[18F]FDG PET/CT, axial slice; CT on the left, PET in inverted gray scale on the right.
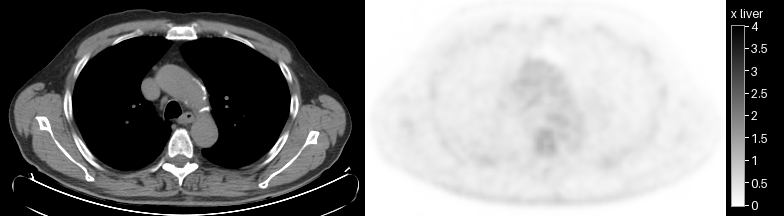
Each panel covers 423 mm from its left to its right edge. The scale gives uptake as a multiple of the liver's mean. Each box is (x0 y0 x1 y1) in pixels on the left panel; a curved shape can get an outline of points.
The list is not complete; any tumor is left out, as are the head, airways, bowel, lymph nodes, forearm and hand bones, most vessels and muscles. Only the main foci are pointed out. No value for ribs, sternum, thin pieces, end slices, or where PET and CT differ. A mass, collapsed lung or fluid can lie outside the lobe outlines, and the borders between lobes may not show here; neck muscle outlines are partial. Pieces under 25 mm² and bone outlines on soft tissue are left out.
The slice passes through the chest.
| Structure | Location | Uptake |
|---|---|---|
| left lower lobe | (202 147 244 167) | - |
| left upper lobe | (181 39 289 164) | mean uptake 0.3 times the liver's |
| right upper lobe | (72 37 171 169) | mean uptake 0.3 times the liver's |
| aorta | (157 64 205 107) and (192 117 217 148) | mean uptake 0.8 times the liver's |
| left deep back muscles | (185 170 217 190) | mean uptake 0.3 times the liver's |
| right deep back muscles | (144 172 176 190) | mean uptake 0.3 times the liver's |
| left scapula | outline 311,131 318,133 316,142 307,144 286,167 270,178 266,186 259,186 299,152 | - |
| right scapula | outline 38,117 47,119 56,141 86,170 93,180 86,178 84,170 63,152 49,131 40,128 | - |
| sternum | (167 26 196 39) | - |
| vertebra | (168 130 192 157) and (162 164 197 183) | mean uptake 1.1 times the liver's |
| right ribs | (114 31 139 44) and (74 57 87 76) and (65 94 71 119) and (76 139 100 168) and (149 157 164 171) | - |
| left ribs | (224 32 252 47) and (280 64 291 80) and (290 97 297 117) and (264 135 286 163) | - |